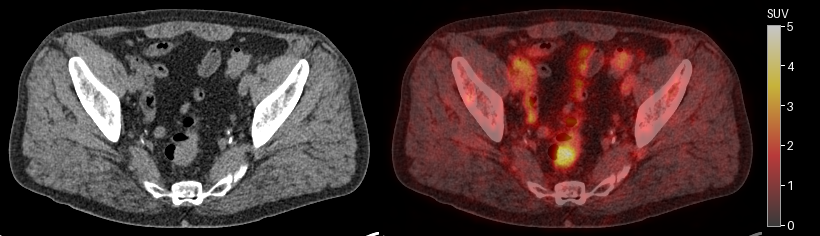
[18F]FDG PET/CT, axial slice; left: CT; right: fused PET/CT.
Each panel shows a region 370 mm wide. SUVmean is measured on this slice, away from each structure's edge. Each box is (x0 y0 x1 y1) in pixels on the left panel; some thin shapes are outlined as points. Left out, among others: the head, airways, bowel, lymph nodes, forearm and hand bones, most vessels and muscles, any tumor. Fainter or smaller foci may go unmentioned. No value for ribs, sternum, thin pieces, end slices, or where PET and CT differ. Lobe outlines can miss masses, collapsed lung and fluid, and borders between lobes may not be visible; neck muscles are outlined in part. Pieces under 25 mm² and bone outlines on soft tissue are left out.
Pelvis.
Anatomy and uptake:
Left external iliac artery: (243 70 251 83)
Right external iliac artery: (129 73 137 84)
Left external iliac vein: (238 79 248 95)
Right external iliac vein: (127 73 143 92)
Left gluteus maximus: (226 147 351 209); SUVmean 0.6
Right gluteus maximus: (26 133 148 210); SUVmean 0.6
Left gluteus medius: (275 61 349 150); SUVmean 0.7
Right gluteus medius: (27 65 74 141); SUVmean 0.7
Left gluteus minimus: outline 318,57 325,61 319,95 299,123 284,127 300,103 309,81 310,65; SUVmean 0.9
Right gluteus minimus: outline 55,54 62,57 72,93 91,117 95,130 76,120 56,93 50,69 50,59; SUVmean 0.8
Left iliopsoas: (249 41 303 98); SUVmean 0.8
Right iliopsoas: (67 37 125 92); SUVmean 0.7
Left ilium: (252 59 308 146) and (235 167 245 180); SUVmean 1.3
Right ilium: (69 57 120 141); SUVmean 1.2
Sacrum: (144 174 231 204); SUVmean 0.9
There is increased uptake outside the named organs at (178 150 188 156) (peak SUV 4.8 in this picture).